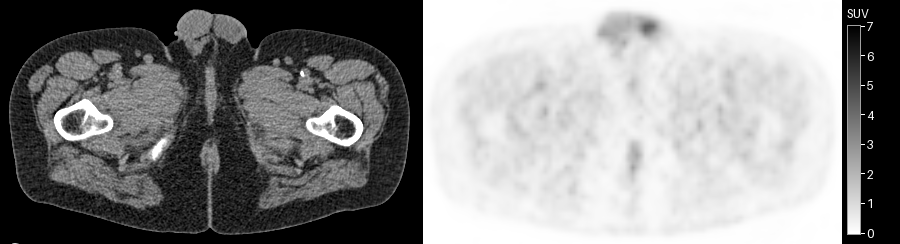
18F-FDG PET/CT, axial view; CT on the left, PET in inverted gray scale on the right.
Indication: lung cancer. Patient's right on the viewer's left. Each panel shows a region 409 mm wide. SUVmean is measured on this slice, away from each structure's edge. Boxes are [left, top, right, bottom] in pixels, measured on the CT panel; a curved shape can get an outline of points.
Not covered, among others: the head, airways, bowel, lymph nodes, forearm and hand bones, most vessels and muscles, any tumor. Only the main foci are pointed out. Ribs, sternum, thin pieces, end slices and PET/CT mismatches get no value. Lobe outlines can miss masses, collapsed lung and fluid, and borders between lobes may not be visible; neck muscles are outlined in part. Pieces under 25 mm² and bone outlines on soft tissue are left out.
Pelvic level.
Anatomy and uptake:
Left gluteus maximus: [264, 158, 363, 205]; mean SUV 0.7
Right gluteus maximus: [52, 151, 158, 205]; mean SUV 0.7
Right ischium: [150, 138, 166, 159]
Left femur: [306, 105, 362, 146]; mean SUV 0.7
Right femur: [54, 99, 112, 140]; mean SUV 0.8
There is increased uptake outside the named organs at [222, 25, 227, 30] (SUV up to 4.2 here).